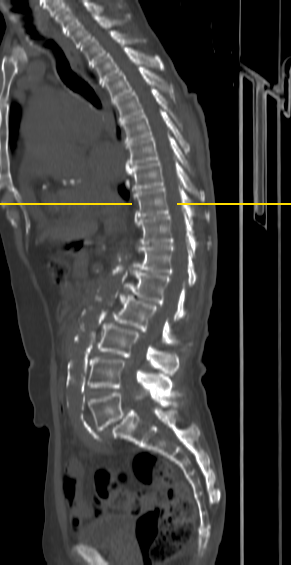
Sagittal CT along the spine; the yellow line, broken over the vertebra, marks the level of the next picture.
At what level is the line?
Level: T10.
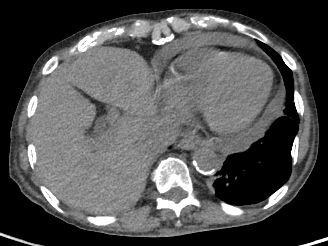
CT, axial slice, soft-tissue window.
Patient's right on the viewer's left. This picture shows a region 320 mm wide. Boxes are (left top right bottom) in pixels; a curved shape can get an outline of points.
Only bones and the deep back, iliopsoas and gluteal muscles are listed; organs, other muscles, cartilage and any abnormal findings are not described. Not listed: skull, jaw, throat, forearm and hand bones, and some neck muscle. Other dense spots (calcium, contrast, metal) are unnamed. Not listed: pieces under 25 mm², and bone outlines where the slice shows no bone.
The T10 vertebra is at (155 158 198 214). Left 5th rib at (237 25 268 42). Left 6th rib at (282 54 295 70). Left 7th rib: (295 93 303 114). Left 8th rib: (291 139 297 164). The left 9th rib is at (264 187 286 208). Left 10th rib: (221 204 240 214). Right 5th rib: (71 38 92 51). Right 6th rib: (43 58 56 74). The right 7th rib is at (28 97 36 116). The right 8th rib is at (28 145 35 168). Right 9th rib at (42 187 62 212). Right 10th rib at (89 217 115 224). Sternum: (155 34 172 43). The left deep back muscles are at (183 208 225 225). Right deep back muscles at (125 210 172 228).